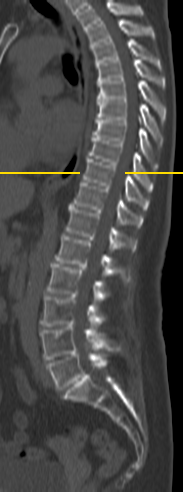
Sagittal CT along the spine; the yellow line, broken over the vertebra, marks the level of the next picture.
Level: T10.
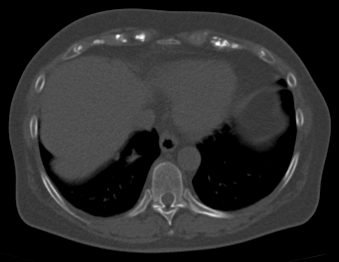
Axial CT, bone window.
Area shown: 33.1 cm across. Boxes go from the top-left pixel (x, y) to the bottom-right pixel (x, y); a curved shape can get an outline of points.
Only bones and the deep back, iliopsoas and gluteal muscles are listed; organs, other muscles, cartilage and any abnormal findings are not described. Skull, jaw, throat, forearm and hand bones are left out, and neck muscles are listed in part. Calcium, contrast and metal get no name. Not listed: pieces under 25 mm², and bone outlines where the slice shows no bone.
| Structure | Location |
|---|---|
| part of T9 | (155, 208) to (178, 224) |
| T10 vertebra | (151, 161) to (189, 208) |
| left 6th rib | (259, 48) to (274, 62) |
| left 7th rib | (287, 74) to (295, 88) |
| left 8th rib | (296, 109) to (303, 127) |
| left 9th rib | (279, 154) to (298, 190) |
| left 10th rib | outline (185, 190) (204, 206) (222, 212) (227, 216) (210, 216) (198, 212) (184, 197) |
| right 6th rib | (62, 44) to (81, 59) |
| right 7th rib | (34, 75) to (44, 91) |
| right 8th rib | (30, 117) to (37, 139) |
| right 9th rib | outline (42, 174) (46, 175) (66, 207) (82, 220) (89, 221) (89, 224) (68, 213) (56, 202) (45, 187) |
| right 10th rib | (127, 190) to (151, 216) |
| sternum | (166, 39) to (175, 42) |
| left deep back muscles | (175, 212) to (223, 234) |
| right deep back muscles | (118, 214) to (164, 236) |